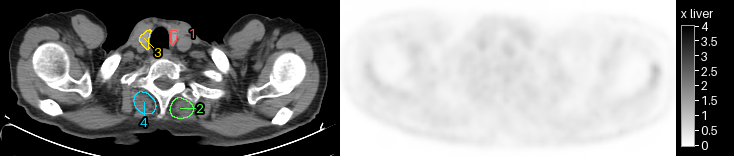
FDG PET/CT, transverse slice; left: CT; right: PET, darker meaning more uptake.
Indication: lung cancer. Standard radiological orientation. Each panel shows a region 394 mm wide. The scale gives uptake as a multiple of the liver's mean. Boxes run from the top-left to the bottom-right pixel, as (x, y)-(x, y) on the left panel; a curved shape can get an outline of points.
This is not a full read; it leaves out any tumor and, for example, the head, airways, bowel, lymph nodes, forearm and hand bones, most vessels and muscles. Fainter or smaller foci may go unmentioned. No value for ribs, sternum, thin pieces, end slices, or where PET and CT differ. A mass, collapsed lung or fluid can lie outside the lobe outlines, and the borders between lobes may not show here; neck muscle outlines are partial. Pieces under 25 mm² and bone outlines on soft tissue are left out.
Lower neck and top of the chest.
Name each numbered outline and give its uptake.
1: left thyroid lobe
2: left deep back muscles, mean uptake 0.4 times the liver's
3: right thyroid lobe
4: right deep back muscles, mean uptake 0.4 times the liver's
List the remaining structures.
Left clavicle: (213, 49)-(228, 73)
Right clavicle: (101, 55)-(119, 79)
Left humerus: (270, 52)-(306, 89); mean uptake 0.1 times the liver's
Right humerus: (32, 42)-(69, 84); mean uptake 0.1 times the liver's
Left scapula: (248, 79)-(290, 103) and (273, 108)-(293, 123); mean uptake 0.3 times the liver's
Right scapula: (49, 73)-(91, 96) and (39, 99)-(60, 114); mean uptake 0.3 times the liver's
Vertebrae (parts of two levels): outline (160, 60) (174, 63) (178, 76) (158, 76) (152, 83) (163, 91) (173, 87) (182, 88) (169, 99) (162, 114) (158, 99) (148, 89) (128, 83) (133, 79) (146, 77) (151, 66) and (174, 83)-(184, 88) and (182, 89)-(197, 101); mean uptake 0.6 times the liver's
Right rib: (121, 71)-(141, 83)
Left ribs: (204, 69)-(223, 80) and (191, 83)-(222, 98)